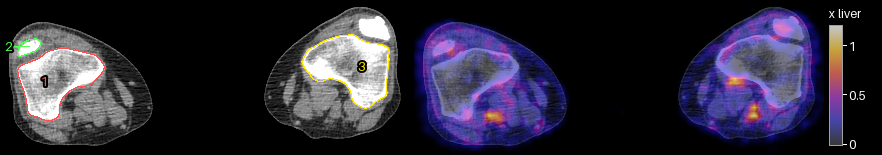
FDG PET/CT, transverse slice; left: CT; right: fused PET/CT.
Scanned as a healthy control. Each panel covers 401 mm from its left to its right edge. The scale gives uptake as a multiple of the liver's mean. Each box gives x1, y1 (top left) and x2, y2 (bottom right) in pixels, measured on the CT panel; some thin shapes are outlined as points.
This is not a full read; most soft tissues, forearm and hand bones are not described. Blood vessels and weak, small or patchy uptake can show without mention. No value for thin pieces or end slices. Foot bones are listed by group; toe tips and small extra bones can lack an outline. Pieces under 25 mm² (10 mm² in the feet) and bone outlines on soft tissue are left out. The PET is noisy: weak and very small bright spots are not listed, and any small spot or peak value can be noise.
At or near the knees.
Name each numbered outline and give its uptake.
1: right femur, mean uptake 0.1 times the liver's
2: right patella
3: left femur, mean uptake 0.1 times the liver's
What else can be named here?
Left patella: x1=359 y1=17 x2=389 y2=40; mean uptake 0.4 times the liver's